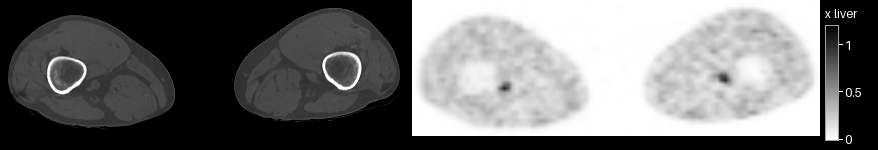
18F-FDG PET/CT, transverse slice (bone window); left: CT; right: PET, darker meaning more uptake.
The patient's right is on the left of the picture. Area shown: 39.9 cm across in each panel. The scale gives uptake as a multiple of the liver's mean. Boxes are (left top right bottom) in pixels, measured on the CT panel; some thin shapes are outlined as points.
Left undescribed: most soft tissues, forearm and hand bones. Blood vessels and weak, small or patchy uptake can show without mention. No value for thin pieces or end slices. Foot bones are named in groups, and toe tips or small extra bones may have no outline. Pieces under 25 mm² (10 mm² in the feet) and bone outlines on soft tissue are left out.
Thigh level.
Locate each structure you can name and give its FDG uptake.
Left femur, (322 50 361 89), about 0.1 x liver. Right femur, (45 54 86 93), about 0.1 x liver.